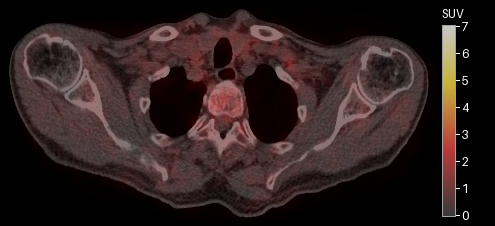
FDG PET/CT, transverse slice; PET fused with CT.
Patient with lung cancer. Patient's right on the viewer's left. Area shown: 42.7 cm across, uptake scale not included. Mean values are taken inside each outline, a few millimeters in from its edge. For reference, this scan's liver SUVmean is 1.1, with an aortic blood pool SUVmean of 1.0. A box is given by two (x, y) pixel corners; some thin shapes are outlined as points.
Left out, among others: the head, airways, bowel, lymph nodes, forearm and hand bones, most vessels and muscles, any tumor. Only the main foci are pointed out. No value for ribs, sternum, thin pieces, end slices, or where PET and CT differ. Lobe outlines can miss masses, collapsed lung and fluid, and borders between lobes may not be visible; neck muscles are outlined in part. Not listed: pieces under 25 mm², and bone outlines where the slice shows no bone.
The slice passes through the thoracic inlet.
Left upper lobe (246, 66)-(295, 142): SUVmean about 0.2, well below the liver. Right upper lobe (150, 69)-(203, 134): SUVmean about 0.2, well below the liver. Left thyroid lobe at (224, 31)-(245, 55). The right thyroid lobe is at (199, 29)-(223, 52), SUVmean about 0.7, below the liver. Left deep back muscles, (223, 144)-(252, 168), SUVmean about 0.5. The right deep back muscles are at (184, 140)-(215, 171), SUVmean about 0.4. The left clavicle is at (250, 25)-(280, 40), SUVmean about 0.6. Right clavicle (151, 26)-(178, 40): SUVmean about 0.7. Left humerus (357, 46)-(413, 104): SUVmean about 0.3. Right humerus, (24, 34)-(82, 91), SUVmean about 0.2. Left scapula outline (353, 83) (375, 105) (374, 109) (365, 117) (343, 125) (326, 148) (283, 170) (269, 188) (268, 179) (285, 162) (300, 158) (310, 147) (331, 136) (339, 107): SUVmean about 0.6. Right scapula outline (84, 69) (97, 89) (110, 131) (122, 141) (142, 143) (145, 157) (153, 158) (156, 165) (165, 170) (164, 180) (160, 173) (147, 167) (140, 170) (124, 157) (102, 122) (65, 97) (64, 93) (79, 79): SUVmean about 0.5. The vertebrae (parts of three levels) are at (216, 81)-(234, 87) and (209, 88)-(243, 116) and outline (210, 120) (214, 121) (212, 127) (221, 140) (233, 124) (238, 123) (251, 145) (244, 147) (233, 140) (219, 153) (208, 137) (193, 139) (193, 135), SUVmean about 1.4. The right ribs are at (150, 68)-(168, 80) and (140, 98)-(149, 111) and (189, 118)-(204, 135) and (152, 134)-(170, 145). The left ribs are at (276, 67)-(296, 88) and (297, 106)-(305, 120) and (245, 121)-(258, 141) and (272, 143)-(291, 152).